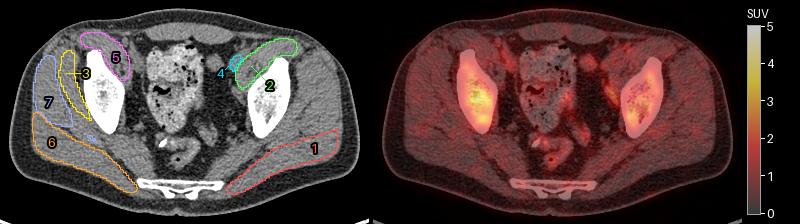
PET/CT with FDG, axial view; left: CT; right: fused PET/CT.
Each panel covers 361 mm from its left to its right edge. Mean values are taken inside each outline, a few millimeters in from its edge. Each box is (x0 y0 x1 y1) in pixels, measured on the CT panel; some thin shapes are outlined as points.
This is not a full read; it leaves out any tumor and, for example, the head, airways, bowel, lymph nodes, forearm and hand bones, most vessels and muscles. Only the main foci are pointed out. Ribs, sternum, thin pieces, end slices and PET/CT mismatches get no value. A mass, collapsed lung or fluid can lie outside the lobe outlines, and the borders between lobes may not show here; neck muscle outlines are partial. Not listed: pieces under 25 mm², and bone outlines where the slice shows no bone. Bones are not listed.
The slice passes through the pelvis.
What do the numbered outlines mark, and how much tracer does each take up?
1: left gluteus maximus, mean SUV 0.6
2: left iliopsoas muscle, mean SUV 0.9
3: right gluteus minimus, mean SUV 0.8
4: left external iliac vein
5: right iliopsoas muscle, mean SUV 0.9
6: right gluteus maximus, mean SUV 0.6
7: right gluteus medius, mean SUV 0.8
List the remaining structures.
Left external iliac artery: (240 48 249 58)
Right external iliac artery: (129 47 137 57)
Right external iliac vein: (133 56 142 72)
Left gluteus medius: (277 62 339 143); mean SUV 0.8
Left gluteus minimus: (283 59 309 126); mean SUV 0.7